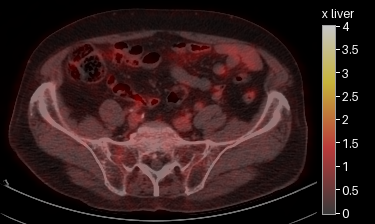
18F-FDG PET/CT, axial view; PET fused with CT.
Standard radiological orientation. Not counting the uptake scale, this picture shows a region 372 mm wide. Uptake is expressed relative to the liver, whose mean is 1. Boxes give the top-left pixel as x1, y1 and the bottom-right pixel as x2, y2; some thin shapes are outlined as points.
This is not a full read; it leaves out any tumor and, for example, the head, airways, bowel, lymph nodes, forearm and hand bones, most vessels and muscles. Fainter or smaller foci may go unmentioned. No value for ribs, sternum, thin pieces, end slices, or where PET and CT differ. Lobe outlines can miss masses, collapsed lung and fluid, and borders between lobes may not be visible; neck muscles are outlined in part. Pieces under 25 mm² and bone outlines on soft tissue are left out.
Pelvic level.
The left iliac artery is at x1=194 y1=104 x2=201 y2=109. The right iliac artery is at x1=129 y1=106 x2=138 y2=112. Left iliac vein at x1=173 y1=117 x2=190 y2=131. The right iliac vein is at x1=128 y1=114 x2=138 y2=127. Left deep back muscles x1=162 y1=176 x2=181 y2=196: mean uptake 0.4 times the liver's. Right deep back muscles x1=128 y1=175 x2=150 y2=195: mean uptake 0.4 times the liver's. The left gluteus maximus is at x1=202 y1=170 x2=252 y2=197, mean uptake 0.4 times the liver's. Right gluteus maximus x1=66 y1=169 x2=104 y2=195: mean uptake 0.4 times the liver's. Left gluteus medius, x1=213 y1=123 x2=287 y2=174, mean uptake 0.3 times the liver's. Right gluteus medius outline 35,120 44,123 88,154 96,163 98,173 89,172 42,149 30,130 30,123: mean uptake 0.4 times the liver's. Left iliopsoas x1=194 y1=105 x2=262 y2=140: mean uptake 0.4 times the liver's. Right iliopsoas, x1=62 y1=101 x2=123 y2=137, mean uptake 0.5 times the liver's. Left ilium outline 271,91 281,94 288,106 280,112 280,119 276,124 224,150 211,167 202,187 187,194 184,184 188,172 207,150 208,141 230,141 250,131 260,120: mean uptake 0.4 times the liver's. Right ilium, outline 48,82 54,83 57,109 64,123 80,136 93,140 103,138 106,152 124,175 123,195 106,186 102,170 92,153 83,144 50,124 40,114 36,103 31,103 35,91, mean uptake 0.4 times the liver's. Sacrum, x1=103 y1=126 x2=207 y2=193, mean uptake 0.6 times the liver's.